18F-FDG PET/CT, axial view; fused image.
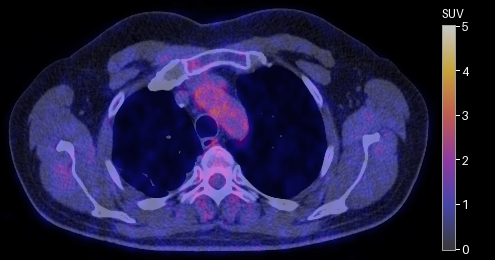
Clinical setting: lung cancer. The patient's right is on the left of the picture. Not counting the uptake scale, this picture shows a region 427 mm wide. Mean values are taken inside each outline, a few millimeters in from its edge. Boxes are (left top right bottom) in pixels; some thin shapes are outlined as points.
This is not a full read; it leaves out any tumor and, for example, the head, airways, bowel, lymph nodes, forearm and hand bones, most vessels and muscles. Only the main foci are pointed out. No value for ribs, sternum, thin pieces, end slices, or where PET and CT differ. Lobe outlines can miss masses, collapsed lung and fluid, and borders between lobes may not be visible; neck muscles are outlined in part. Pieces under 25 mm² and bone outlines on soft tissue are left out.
Thoracic level.
The lower lobe of the left lung is at (241 165 311 197), mean SUV 0.5. Lower lobe of the right lung: (122 170 160 195). The upper lobe of the left lung is at (229 69 325 180), mean SUV 0.4. The upper lobe of the right lung is at (112 90 201 167) and (159 188 170 195), mean SUV 0.4. Aorta, (205 92 246 137), mean SUV 1.9. The left paraspinal muscles are at (222 196 255 223), mean SUV 1.2. Right paraspinal muscles, (178 196 214 223), mean SUV 1.1. Left scapula, outline 374,133 379,138 367,148 365,168 345,199 345,209 309,218 316,209 339,198 357,179 365,157 363,137, mean SUV 0.8. The right scapula is at outline 61,141 72,145 75,173 93,199 106,209 124,212 134,221 92,213 94,205 73,175 70,155 57,150. Sternum at (187 48 246 74). Vertebrae (parts of two levels), (202 147 232 164) and outline 204,165 222,169 231,167 231,180 254,200 245,201 229,192 218,203 204,192 189,203 181,201 185,193 204,180, mean SUV 1.4. Right ribs: (149 61 178 89) and (108 93 123 117) and (107 162 121 188) and (182 167 199 189) and (139 195 171 208). Left ribs at (258 53 271 66) and (302 78 321 106) and (321 147 332 175) and (234 166 257 196) and (262 193 295 209).